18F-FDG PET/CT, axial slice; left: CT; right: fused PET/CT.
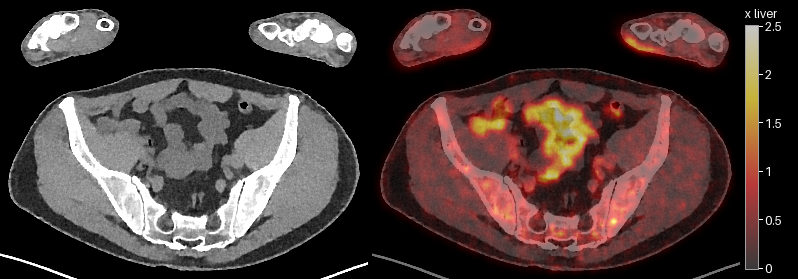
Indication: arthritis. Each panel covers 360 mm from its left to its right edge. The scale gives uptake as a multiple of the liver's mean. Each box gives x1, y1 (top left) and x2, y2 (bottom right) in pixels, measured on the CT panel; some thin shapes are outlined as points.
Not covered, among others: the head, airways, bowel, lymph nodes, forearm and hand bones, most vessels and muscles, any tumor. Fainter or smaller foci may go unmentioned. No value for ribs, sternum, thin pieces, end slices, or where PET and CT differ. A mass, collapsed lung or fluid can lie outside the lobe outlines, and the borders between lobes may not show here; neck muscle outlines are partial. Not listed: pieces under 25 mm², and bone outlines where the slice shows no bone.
Pelvis.
Outlined structures:
Left iliac artery: x1=224 y1=153 x2=234 y2=161
Right iliac artery: x1=138 y1=139 x2=143 y2=150
Left iliac vein: x1=226 y1=154 x2=242 y2=168
Right iliac vein: x1=140 y1=151 x2=150 y2=162
Left gluteus maximus: outline 328,182 330,192 316,212 254,249 239,255 234,253 234,246 241,240 278,214 310,199; mean uptake 0.3 times the liver's
Right gluteus maximus: outline 44,189 136,234 150,248 150,253 143,255 127,249 70,218 47,199; mean uptake 0.3 times the liver's
Left gluteus medius: outline 314,119 322,120 333,136 330,176 310,192 269,210 281,186 308,158; mean uptake 0.3 times the liver's
Right gluteus medius: outline 43,125 48,126 54,150 63,164 80,179 99,189 108,199 111,209 97,209 43,187 38,176 35,145 38,129; mean uptake 0.4 times the liver's
Left gluteus minimus: x1=286 y1=109 x2=313 y2=175; mean uptake 0.3 times the liver's
Right gluteus minimus: outline 57,114 62,116 69,150 91,179 75,172 55,150 52,123; mean uptake 0.4 times the liver's
Left iliopsoas: x1=235 y1=103 x2=288 y2=168; mean uptake 0.4 times the liver's
Right iliopsoas: x1=81 y1=122 x2=140 y2=170; mean uptake 0.3 times the liver's
Left ilium: outline 291,95 298,98 295,155 275,184 266,206 243,235 238,236 235,222 244,181 275,157 284,137; mean uptake 0.7 times the liver's
Right ilium: outline 67,96 72,98 80,132 91,154 110,170 128,176 137,188 143,205 143,226 137,232 119,217 106,191 73,154 66,116 59,106; mean uptake 0.8 times the liver's
Sacrum: outline 136,181 161,208 154,224 164,233 173,229 175,214 203,221 205,230 217,231 222,226 221,210 240,182 232,228 234,240 223,249 212,247 204,252 195,249 200,241 181,241 183,249 173,250 164,244 145,240 142,236 144,201; mean uptake 0.8 times the liver's
There is also increased uptake at x1=179 y1=102 x2=211 y2=143 and x1=188 y1=149 x2=200 y2=163 (highest among them: peak above 2.5 times the liver's mean, the top of the scale), outside the named organs.